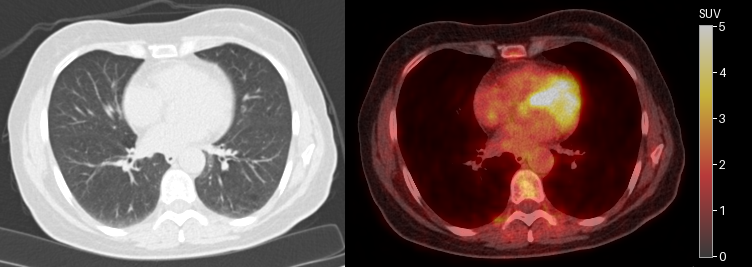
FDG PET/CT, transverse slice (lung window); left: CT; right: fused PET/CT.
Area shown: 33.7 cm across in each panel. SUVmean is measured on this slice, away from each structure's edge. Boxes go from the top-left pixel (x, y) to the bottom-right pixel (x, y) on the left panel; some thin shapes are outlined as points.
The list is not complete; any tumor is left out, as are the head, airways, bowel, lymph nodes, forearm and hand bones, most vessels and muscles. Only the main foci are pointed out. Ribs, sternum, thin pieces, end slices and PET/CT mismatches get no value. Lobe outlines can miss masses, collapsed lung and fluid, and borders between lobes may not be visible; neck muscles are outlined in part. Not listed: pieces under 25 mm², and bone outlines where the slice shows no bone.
The slice passes through the chest.
[{"structure": "left lower lobe", "location": "(195, 124) to (291, 217)", "uptake": "SUVmean 0.7"}, {"structure": "right lower lobe", "location": "(52, 135) to (170, 226)", "uptake": "SUVmean 0.6"}, {"structure": "right middle lobe", "location": "(47, 50) to (143, 146)", "uptake": "SUVmean 0.5"}, {"structure": "left upper lobe", "location": "(195, 43) to (291, 136)", "uptake": "SUVmean 0.5"}, {"structure": "myocardium", "location": "(180, 78) to (233, 129)", "uptake": "SUVmean 4.8"}, {"structure": "left atrium", "location": "(144, 117) to (206, 153)", "uptake": "SUVmean 2.1"}, {"structure": "right atrium", "location": "(123, 81) to (162, 126)", "uptake": "SUVmean 2.0"}, {"structure": "left ventricle", "location": "(177, 98) to (217, 123)", "uptake": "SUVmean 2.8"}, {"structure": "right ventricle", "location": "(151, 63) to (210, 100)", "uptake": "SUVmean 2.1"}, {"structure": "aorta", "location": "(178, 147) to (205, 173) and (166, 107) to (173, 119)", "uptake": "SUVmean 2.0"}, {"structure": "left deep back muscles", "location": "(186, 221) to (222, 240)", "uptake": "SUVmean 1.4"}, {"structure": "right deep back muscles", "location": "(140, 221) to (176, 243)", "uptake": "SUVmean 1.5"}, {"structure": "left scapula", "location": "(303, 145) to (313, 162)"}, {"structure": "sternum", "location": "(152, 46) to (176, 57)"}, {"structure": "vertebrae (parts of two levels)", "location": "(163, 170) to (194, 203) and (154, 210) to (206, 228) and (180, 231) to (183, 240)", "uptake": "SUVmean 2.5"}, {"structure": "right ribs", "location": "(54, 52) to (76, 74) and (41, 110) to (46, 140) and (55, 167) to (73, 205) and (100, 227) to (126, 234)"}, {"structure": "left ribs", "location": "(268, 57) to (287, 80) and (292, 112) to (297, 134) and (280, 163) to (291, 194) and (231, 218) to (253, 225)"}]